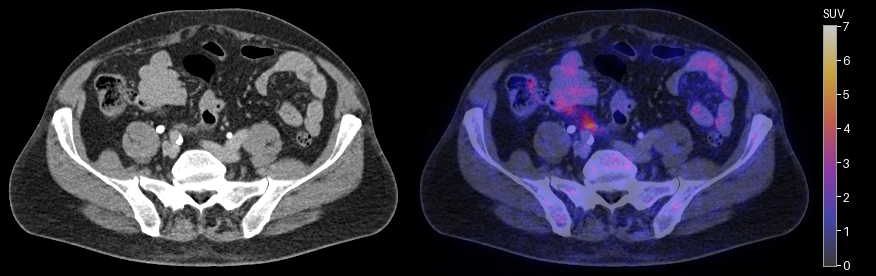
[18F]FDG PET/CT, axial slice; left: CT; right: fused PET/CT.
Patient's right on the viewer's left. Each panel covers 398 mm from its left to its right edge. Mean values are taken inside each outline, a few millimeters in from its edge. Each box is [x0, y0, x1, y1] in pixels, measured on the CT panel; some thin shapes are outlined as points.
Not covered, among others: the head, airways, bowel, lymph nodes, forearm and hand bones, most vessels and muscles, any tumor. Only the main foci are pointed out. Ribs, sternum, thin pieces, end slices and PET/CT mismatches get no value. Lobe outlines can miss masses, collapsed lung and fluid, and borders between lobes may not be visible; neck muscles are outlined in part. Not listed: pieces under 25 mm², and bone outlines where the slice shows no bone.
Pelvic level.
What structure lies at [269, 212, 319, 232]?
Left gluteus maximus, mean SUV 0.6.
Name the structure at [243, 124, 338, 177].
Left iliopsoas muscle, mean SUV 0.7.
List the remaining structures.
Right gluteus medius: outline 51,142 72,166 122,196 130,206 130,214 95,205 55,182 46,161 46,147; mean SUV 0.6
Right psoas muscle: [123, 122, 158, 160]; mean SUV 0.8
Left iliac bone: outline 346,114 358,118 360,127 340,157 325,170 287,191 275,204 259,233 244,236 244,217 266,193 270,180 305,177 332,156 342,117; mean SUV 1.4
Left paraspinal muscles: [206, 213, 238, 240]; mean SUV 0.9
Vertebra: [172, 151, 225, 179]; mean SUV 1.7
Sacrum: [140, 175, 266, 211]; mean SUV 1.2
Right gluteus maximus: [79, 206, 135, 232]; mean SUV 0.7
Right iliac bone: outline 61,108 70,108 71,136 77,153 84,160 117,180 136,178 137,188 153,204 159,218 156,236 144,233 131,204 116,188 75,162 61,147 54,123 55,111; mean SUV 1.4
Right iliac vein: [162, 141, 178, 157]
Right paraspinal muscles: [163, 209, 196, 238]; mean SUV 0.7
Left gluteus medius: outline 356,139 361,144 361,172 350,191 295,214 276,214 286,196 330,172; mean SUV 0.7
Right iliac artery: [169, 130, 181, 143]
Right iliacus muscle: [95, 153, 136, 177]; mean SUV 0.5